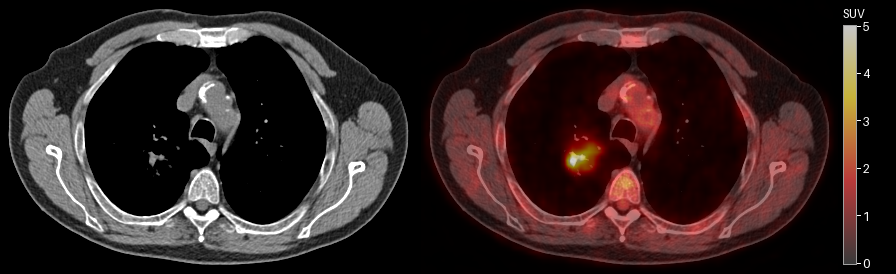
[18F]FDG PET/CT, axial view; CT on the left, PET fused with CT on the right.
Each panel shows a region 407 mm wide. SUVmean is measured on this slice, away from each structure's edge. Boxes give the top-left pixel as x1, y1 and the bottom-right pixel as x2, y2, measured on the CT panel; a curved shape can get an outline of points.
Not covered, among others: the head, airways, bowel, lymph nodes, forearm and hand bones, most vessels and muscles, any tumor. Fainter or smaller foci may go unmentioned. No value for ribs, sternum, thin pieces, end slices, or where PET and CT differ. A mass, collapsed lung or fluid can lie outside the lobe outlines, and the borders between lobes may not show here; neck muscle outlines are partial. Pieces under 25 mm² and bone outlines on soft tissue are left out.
The slice passes through the chest.
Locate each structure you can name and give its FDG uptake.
Structures:
Left lower lobe: x1=220 y1=160 x2=308 y2=223; SUVmean 0.4
Left upper lobe: x1=217 y1=39 x2=325 y2=187; SUVmean 0.3
Right upper lobe: x1=84 y1=43 x2=208 y2=215; SUVmean 0.4
Aorta: x1=203 y1=85 x2=227 y2=121
Left deep back muscles: x1=206 y1=224 x2=237 y2=244; SUVmean 1.0
Right deep back muscles: x1=163 y1=220 x2=194 y2=239; SUVmean 0.8
Left scapula: outline 358,161 364,164 364,168 352,176 351,187 344,199 318,217 311,225 307,236 300,237 303,228 344,195 349,185 349,164
Right scapula: outline 49,145 61,151 59,175 65,187 96,220 100,228 86,222 84,210 64,189 56,173 57,160 46,151
Sternum: x1=195 y1=28 x2=233 y2=46
Vertebrae (parts of two levels): x1=188 y1=170 x2=217 y2=203 and x1=185 y1=207 x2=196 y2=213 and x1=206 y1=210 x2=217 y2=215 and x1=185 y1=211 x2=217 y2=233; SUVmean 2.1
Right ribs: x1=84 y1=67 x2=113 y2=99 and x1=75 y1=123 x2=83 y2=161 and outline 88,179 115,207 132,216 154,216 184,200 186,202 160,224 123,223 100,206
Left ribs: x1=314 y1=91 x2=333 y2=130 and x1=320 y1=153 x2=333 y2=187 and outline 220,205 233,216 257,225 274,224 295,211 305,210 281,232 254,233 238,231 220,210
A focus of increased uptake lies in the right lung field, in or next to the right upper lobe, at x1=146 y1=149 x2=170 y2=167; peak above SUV 5, the top of the scale.